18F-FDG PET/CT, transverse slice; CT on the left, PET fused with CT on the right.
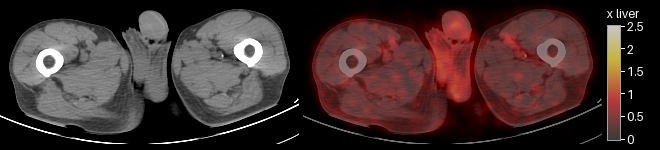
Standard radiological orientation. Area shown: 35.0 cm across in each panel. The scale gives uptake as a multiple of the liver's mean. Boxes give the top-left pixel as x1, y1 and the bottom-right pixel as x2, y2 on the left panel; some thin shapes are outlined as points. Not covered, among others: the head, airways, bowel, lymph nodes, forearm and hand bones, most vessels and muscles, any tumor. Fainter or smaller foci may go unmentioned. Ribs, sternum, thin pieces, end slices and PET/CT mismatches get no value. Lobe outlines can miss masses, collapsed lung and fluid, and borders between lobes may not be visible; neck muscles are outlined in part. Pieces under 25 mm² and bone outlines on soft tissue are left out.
Level of the upper thighs, below the pelvic bones.
The left gluteus maximus is at x1=231 y1=77 x2=260 y2=107, mean uptake 0.3 times the liver's. Right gluteus maximus, x1=39 y1=88 x2=104 y2=116, mean uptake 0.4 times the liver's. Left femur, x1=234 y1=38 x2=262 y2=66, mean uptake 0.3 times the liver's. The right femur is at x1=36 y1=48 x2=63 y2=76, mean uptake 0.3 times the liver's.